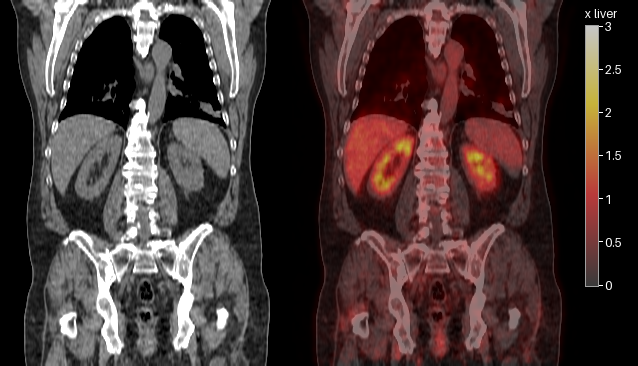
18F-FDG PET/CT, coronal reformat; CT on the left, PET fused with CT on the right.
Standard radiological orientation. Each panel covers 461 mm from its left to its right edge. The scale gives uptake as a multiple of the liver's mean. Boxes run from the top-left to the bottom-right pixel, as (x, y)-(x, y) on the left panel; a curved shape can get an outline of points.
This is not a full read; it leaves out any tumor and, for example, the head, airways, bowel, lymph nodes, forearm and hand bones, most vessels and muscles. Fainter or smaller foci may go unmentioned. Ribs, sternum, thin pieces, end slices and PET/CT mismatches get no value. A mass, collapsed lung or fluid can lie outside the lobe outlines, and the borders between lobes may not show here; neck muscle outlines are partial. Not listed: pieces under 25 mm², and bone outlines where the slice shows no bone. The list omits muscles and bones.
The plane lies in the back part of the trunk.
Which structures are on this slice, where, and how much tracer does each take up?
Left kidney, (168, 144)-(203, 190), mean uptake 1.2 times the liver's. Right kidney, (75, 135)-(120, 199), mean uptake 1.3 times the liver's. Liver (51, 116)-(114, 196): here 1.1 times the whole liver's mean. Left lower lobe (164, 75)-(224, 124): mean uptake 0.3 times the liver's. Right lower lobe (60, 59)-(134, 127): mean uptake 0.4 times the liver's. Left upper lobe (159, 16)-(215, 96): mean uptake 0.2 times the liver's. Right upper lobe (73, 16)-(131, 71): mean uptake 0.2 times the liver's. The spleen is at (173, 119)-(230, 177), mean uptake 0.7 times the liver's. Aorta (148, 41)-(172, 124): mean uptake 0.6 times the liver's. The pulmonary artery is at (175, 66)-(179, 74).
On PET there is increased uptake at (178, 153)-(189, 159), in or next to the left kidney (peak uptake 2.3 times the liver's mean). On PET there is increased uptake at (93, 181)-(94, 184), (106, 144)-(110, 149) and (114, 147)-(116, 149), in or next to the right kidney (highest among them: peak uptake 2.2 times the liver's mean).